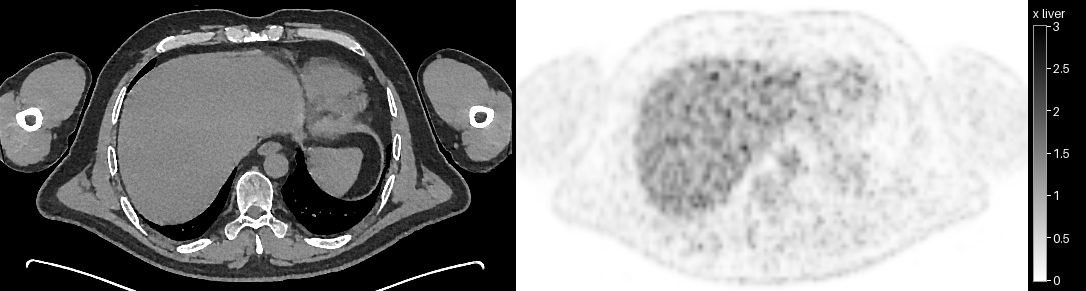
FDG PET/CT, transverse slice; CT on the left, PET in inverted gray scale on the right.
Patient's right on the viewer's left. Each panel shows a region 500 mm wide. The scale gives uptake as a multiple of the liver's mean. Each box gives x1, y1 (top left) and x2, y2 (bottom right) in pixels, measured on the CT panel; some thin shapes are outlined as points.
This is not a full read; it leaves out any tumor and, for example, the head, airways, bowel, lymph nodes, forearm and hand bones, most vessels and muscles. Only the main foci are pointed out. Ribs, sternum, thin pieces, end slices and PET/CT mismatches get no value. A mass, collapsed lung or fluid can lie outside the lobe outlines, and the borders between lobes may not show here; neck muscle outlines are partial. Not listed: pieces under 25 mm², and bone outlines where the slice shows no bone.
Level of the lung bases and upper abdomen.
| Structure | Location | Uptake |
|---|---|---|
| liver | x1=118 y1=49 x2=307 y2=224 | here 1.0 times the whole liver's mean |
| left lower lobe | x1=282 y1=155 x2=380 y2=234 and x1=388 y1=148 x2=390 y2=161 | mean uptake 0.3 times the liver's |
| right lower lobe | outline 233,171 225,202 203,233 191,239 176,240 149,225 180,226 200,217 215,202 | - |
| right middle lobe | x1=133 y1=59 x2=154 y2=79 | - |
| spleen | x1=310 y1=148 x2=364 y2=197 | mean uptake 0.6 times the liver's |
| myocardium | x1=311 y1=87 x2=367 y2=136 | - |
| right ventricle | x1=303 y1=63 x2=359 y2=102 | mean uptake 0.8 times the liver's |
| aorta | x1=264 y1=154 x2=287 y2=177 | mean uptake 1.0 times the liver's |
| inferior vena cava | x1=233 y1=143 x2=252 y2=161 | - |
| left deep back muscles | x1=263 y1=230 x2=307 y2=259 | mean uptake 0.3 times the liver's |
| right deep back muscles | x1=206 y1=230 x2=253 y2=260 | mean uptake 0.3 times the liver's |
| left humerus | x1=470 y1=105 x2=493 y2=127 | mean uptake 0.2 times the liver's |
| right humerus | x1=15 y1=108 x2=42 y2=131 | mean uptake 0.2 times the liver's |
| sternum | x1=242 y1=28 x2=272 y2=41 | - |
| vertebrae (parts of two levels) | x1=236 y1=172 x2=272 y2=211 and x1=226 y1=215 x2=284 y2=239 and x1=256 y1=238 x2=263 y2=253 | mean uptake 0.6 times the liver's |
| right ribs | x1=155 y1=38 x2=167 y2=52 and x1=112 y1=89 x2=125 y2=125 and x1=107 y1=147 x2=117 y2=176 and x1=121 y1=198 x2=146 y2=234 and x1=176 y1=238 x2=213 y2=253 | - |
| left ribs | x1=351 y1=43 x2=364 y2=56 and x1=388 y1=89 x2=396 y2=117 and x1=392 y1=135 x2=400 y2=160 and x1=377 y1=175 x2=393 y2=213 and x1=301 y1=236 x2=348 y2=248 | - |